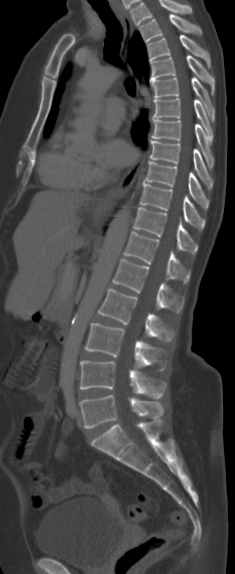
CT, side view through the middle of the spine, bone window.
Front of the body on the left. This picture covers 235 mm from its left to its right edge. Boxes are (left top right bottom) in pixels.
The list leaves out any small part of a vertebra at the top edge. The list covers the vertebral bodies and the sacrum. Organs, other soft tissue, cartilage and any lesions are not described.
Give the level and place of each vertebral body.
Vertebral bodies, top to bottom:
- T1: (132 5 149 20)
- T2: (140 22 159 39)
- T3: (147 40 168 57)
- T4: (151 60 175 76)
- T5: (153 79 177 96)
- T6: (156 100 180 117)
- T7: (154 120 180 138)
- T8: (152 142 178 161)
- T9: (146 163 175 184)
- T10: (140 185 172 209)
- T11: (136 208 166 234)
- T12: (125 235 157 262)
- L1: (115 261 147 290)
- L2: (100 290 136 322)
- L3: (87 324 123 355)
- L4: (81 361 114 388)
- L5: (81 396 116 428)
- Sacrum and coccyx: (92 423 200 545)